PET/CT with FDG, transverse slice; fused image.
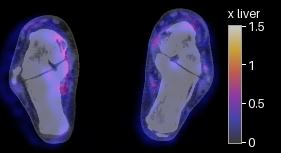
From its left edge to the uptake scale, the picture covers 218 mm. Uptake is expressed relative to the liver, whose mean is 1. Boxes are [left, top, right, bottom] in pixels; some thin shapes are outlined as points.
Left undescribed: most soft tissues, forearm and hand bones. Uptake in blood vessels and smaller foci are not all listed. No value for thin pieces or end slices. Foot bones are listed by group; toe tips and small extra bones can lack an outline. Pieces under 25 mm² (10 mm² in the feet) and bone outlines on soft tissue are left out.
The slice passes through the ankles or feet.
Right fibula at [12, 67, 21, 82]. Left tarsal bones, [146, 22, 200, 136], about 0.1 x liver. Right tarsal bones, [21, 29, 68, 136], about 0.2 x liver.